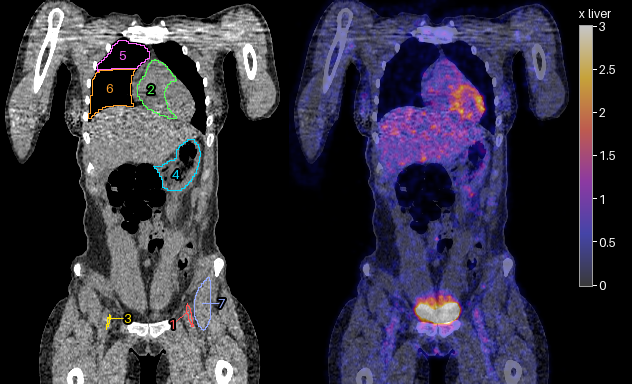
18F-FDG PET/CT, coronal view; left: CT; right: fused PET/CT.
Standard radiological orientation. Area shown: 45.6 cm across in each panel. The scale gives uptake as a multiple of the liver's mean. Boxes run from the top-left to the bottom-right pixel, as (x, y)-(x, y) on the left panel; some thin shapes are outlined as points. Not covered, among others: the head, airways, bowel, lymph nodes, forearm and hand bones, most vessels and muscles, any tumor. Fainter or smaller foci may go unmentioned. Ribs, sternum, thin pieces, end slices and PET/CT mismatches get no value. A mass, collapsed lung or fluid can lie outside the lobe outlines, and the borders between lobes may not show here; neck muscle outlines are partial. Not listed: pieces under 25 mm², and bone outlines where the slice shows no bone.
The plane lies in the front part of the trunk.
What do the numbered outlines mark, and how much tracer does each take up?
1: left external iliac or femoral artery
2: right ventricle, mean uptake 0.9 times the liver's
3: right femoral vein
4: stomach, mean uptake 0.6 times the liver's
5: right upper lobe, mean uptake 0.2 times the liver's
6: right middle lobe, mean uptake 0.2 times the liver's
7: left iliopsoas, mean uptake 0.2 times the liver's
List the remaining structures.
Gallbladder: (97, 169)-(110, 182); mean uptake 0.6 times the liver's
Liver: (90, 107)-(194, 175); here 1.0 times the whole liver's mean
Left lower lobe: (199, 126)-(205, 131)
Left upper lobe: outline (166, 43) (178, 45) (182, 55) (191, 60) (196, 67) (196, 72) (202, 81) (203, 115) (206, 119) (205, 125) (202, 127) (197, 128) (190, 121) (197, 110) (192, 92) (156, 55) (155, 45); mean uptake 0.2 times the liver's
Myocardium: outline (176, 81) (185, 86) (193, 98) (194, 112) (190, 118) (177, 118) (168, 107) (165, 92) (168, 85); peak uptake 2.8 times the liver's mean
Right atrium: (134, 69)-(139, 77)
Left ventricle: (172, 88)-(190, 116); mean uptake 1.2 times the liver's
Right femoral artery: (101, 308)-(108, 330)
Left femoral vein: (182, 311)-(188, 324)
Right iliopsoas: (89, 289)-(101, 324)
Left pubic bone: (149, 320)-(170, 338); mean uptake 0.9 times the liver's
Left ilium: (214, 258)-(223, 276)
Right pubic bone: (127, 322)-(147, 336); mean uptake 0.8 times the liver's
Right ilium: (74, 264)-(79, 276)
Left clavicle: (161, 22)-(163, 25)
Left femur: (215, 359)-(232, 383); mean uptake 0.2 times the liver's
Right femur: (67, 366)-(83, 383); mean uptake 0.2 times the liver's
Left humerus: (243, 43)-(255, 80); mean uptake 0.1 times the liver's
Right humerus: outline (53, 9) (61, 10) (62, 18) (50, 61) (44, 77) (34, 93) (35, 66) (48, 30) (48, 16); mean uptake 0.4 times the liver's
Sternum: (130, 26)-(163, 43)
Right ribs: (106, 44)-(109, 50) and (93, 62)-(95, 68) and (87, 79)-(89, 87) and (85, 95)-(89, 103) and (83, 113)-(87, 119) and (83, 132)-(87, 143) and (87, 163)-(92, 170)
Left ribs: (182, 47)-(186, 53) and (196, 62)-(199, 69) and (203, 78)-(206, 85) and (205, 95)-(208, 105) and (206, 116)-(211, 125) and (207, 133)-(213, 146)
Further areas of uptake in the abdomen or pelvis: (125, 300)-(170, 323); peak above 3 times the liver's mean, the top of the scale.